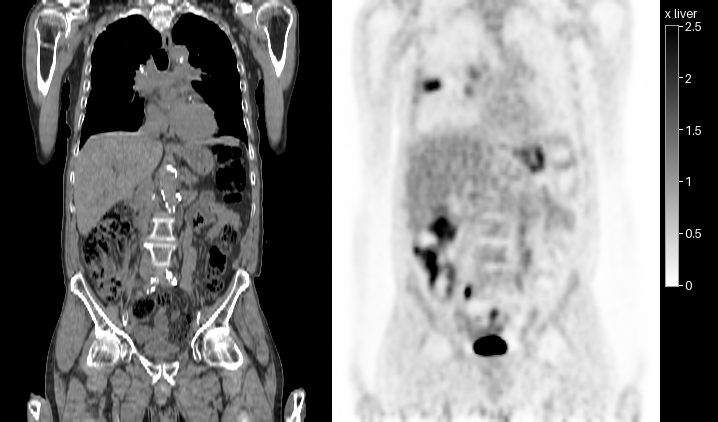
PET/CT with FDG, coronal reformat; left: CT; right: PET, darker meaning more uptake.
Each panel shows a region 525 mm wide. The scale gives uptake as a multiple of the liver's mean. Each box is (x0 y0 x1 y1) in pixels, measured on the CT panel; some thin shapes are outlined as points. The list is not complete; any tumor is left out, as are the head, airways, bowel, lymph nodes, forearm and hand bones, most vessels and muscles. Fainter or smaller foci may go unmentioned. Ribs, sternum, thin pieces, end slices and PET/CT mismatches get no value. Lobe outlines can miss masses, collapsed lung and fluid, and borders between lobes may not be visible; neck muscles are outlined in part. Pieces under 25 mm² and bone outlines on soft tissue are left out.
The plane lies in the middle of the trunk.
| Structure | Location | Uptake |
|---|---|---|
| bladder | (144 338 178 355) | peak above the display maximum of 2.5 x liver |
| liver | (74 131 162 233) | here 1.0 times the whole liver's mean |
| lower lobe of the left lung | (234 131 246 143) | - |
| lower lobe of the right lung | outline 114,119 141,119 141,124 136,130 99,130 98,133 90,133 89,137 86,137 82,146 80,146 82,128 89,128 90,125 99,125 100,122 113,122 | - |
| middle lobe of the right lung | (83 84 142 127) | about 0.3 x liver |
| upper lobe of the left lung | (173 13 245 133) | about 0.2 x liver |
| upper lobe of the right lung | (91 16 159 87) | about 0.3 x liver |
| pancreas | (184 169 197 187) | about 0.7 x liver |
| stomach with its contents | (173 147 214 174) | about 1.6 x liver |
| heart muscle | outline 191,100 202,100 203,103 208,103 214,109 217,127 211,137 206,137 205,140 182,140 181,137 177,137 177,134 174,133 174,128 176,128 181,134 189,134 189,137 193,138 194,134 205,134 211,127 206,109 200,108 199,105 190,105 | - |
| left atrium | (160 88 186 127) | about 0.8 x liver |
| right atrium | (146 103 166 130) | about 0.7 x liver |
| left ventricle | (176 106 210 137) | about 0.7 x liver |
| aorta | (160 166 177 212) and (171 47 186 58) | about 0.8 x liver |
| left common iliac artery | (166 272 176 283) | - |
| left iliac artery | (196 313 201 321) | - |
| right iliac artery | (144 278 156 293) | - |
| right external iliac artery | (122 316 126 324) | - |
| left iliac vein | (160 275 167 287) | - |
| left external iliac vein | (193 322 197 330) | - |
| right common iliac vein | (141 272 150 280) | - |
| right external iliac vein | (126 325 132 333) | - |
| IVC | (137 169 152 237) and (139 122 159 143) and (142 253 148 265) | about 0.8 x liver |
| pulmonary artery | (142 63 189 87) | about 0.8 x liver |
| left gluteus medius | (245 291 263 346) | about 0.3 x liver |
| right gluteus medius | (56 303 76 358) | about 0.3 x liver |
| left gluteus minimus | (233 297 250 346) | about 0.3 x liver |
| right gluteus minimus | (75 297 89 349) | about 0.4 x liver |
| left iliopsoas muscle | outline 231,281 233,281 233,287 229,296 226,297 222,305 215,309 213,315 207,321 204,321 204,309 207,309 215,300 223,296 230,287 and (224 375 235 396) | about 0.4 x liver |
| right iliopsoas muscle | outline 92,294 102,306 117,306 120,327 115,327 108,316 104,315 100,306 94,302 and (90 372 105 390) | about 0.5 x liver |
| right psoas muscle | (122 275 131 290) | - |
| left iliac bone and acetabulum | outline 239,269 246,272 249,283 248,287 245,287 236,297 232,312 227,319 228,333 215,333 214,337 210,337 204,346 198,347 199,355 194,358 191,344 196,331 202,325 205,325 215,315 217,309 228,299 234,287 236,272 | about 0.6 x liver |
| left pubis | (163 363 178 383) | about 0.6 x liver |
| right iliac bone and acetabulum | outline 78,272 80,272 86,290 92,297 93,302 99,306 101,312 104,313 112,325 127,334 137,355 133,355 132,358 122,358 114,343 111,343 110,340 100,340 99,337 96,337 95,325 86,303 77,293 73,293 71,290 72,278 | about 0.6 x liver |
| right pubis | (139 356 160 383) | about 0.8 x liver |
| right clavicle | (64 0 88 5) | - |
| left femur | (204 334 243 371) | about 0.2 x liver |
| right femur | (87 338 119 368) | about 0.2 x liver |
| left humerus | (256 0 292 77) | about 0.1 x liver |
| right humerus | (35 9 66 96) | about 0.2 x liver |
| left scapula | (236 0 252 15) | about 0.6 x liver |
| right scapula | outline 57,0 63,0 64,5 69,6 70,9 77,9 78,6 85,6 86,9 84,18 72,19 69,25 69,33 66,34 66,37 66,9 and (44 0 49 5) | about 0.7 x liver |
| vertebrae (parts of five levels) | (138 0 154 5) and (168 0 176 2) and (156 3 165 8) and (151 6 172 24) and (154 25 167 30) and (151 222 172 237) and (148 244 174 262) | about 0.9 x liver |
| right ribs | (116 9 150 18) and (96 28 104 33) and (88 47 92 55) and (86 63 90 74) and (83 81 88 90) and (81 97 85 108) and (78 116 83 127) and (74 144 78 155) and (70 172 73 183) and (70 200 73 212) | - |
| left ribs | outline 184,0 186,0 188,6 194,6 195,9 200,9 200,12 205,13 207,18 204,18 203,15 195,15 194,12 184,12 183,8 178,8 178,6 182,5 and (232 44 238 55) and (237 66 243 71) and (240 81 245 90) and (242 100 246 112) and (244 119 249 133) and (249 144 253 158) and (251 172 254 183) and (251 203 255 215) | - |
Focal uptake in the right lung field, in or next to the middle lobe of the right lung, at (91 78 108 90): peak above the display maximum of 2.5 x liver. A focus of increased uptake lies in the chest, right of the midline, next to the pulmonary artery, at (140 72 142 77); up to 1.4 x liver.
Further areas of uptake in the abdomen or pelvis: (100 216 121 240), (90 250 105 283), (133 288 138 296) and (83 247 88 252); highest among them: peak above the display maximum of 2.5 x liver.